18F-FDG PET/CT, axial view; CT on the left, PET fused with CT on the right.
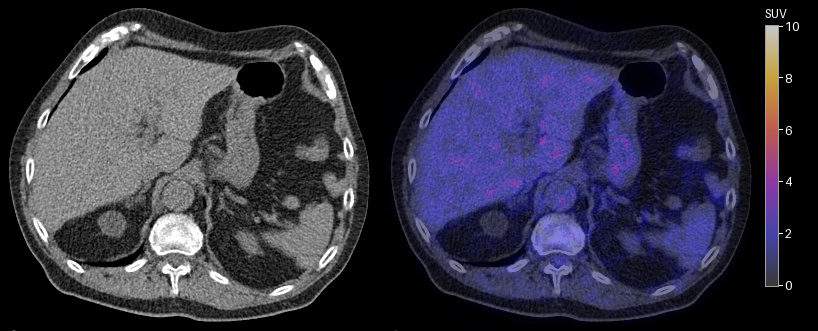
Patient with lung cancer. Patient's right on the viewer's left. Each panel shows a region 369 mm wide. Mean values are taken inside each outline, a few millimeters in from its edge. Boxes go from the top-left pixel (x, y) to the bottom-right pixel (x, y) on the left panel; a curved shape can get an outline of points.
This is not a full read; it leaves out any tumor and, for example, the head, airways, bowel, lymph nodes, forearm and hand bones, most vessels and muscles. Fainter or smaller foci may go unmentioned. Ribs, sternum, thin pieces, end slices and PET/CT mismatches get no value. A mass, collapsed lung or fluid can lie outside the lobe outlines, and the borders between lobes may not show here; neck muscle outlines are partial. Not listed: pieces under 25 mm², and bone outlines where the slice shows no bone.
Abdomen.
| Structure | Location | Uptake |
|---|---|---|
| left adrenal gland | (218, 193) to (231, 213) | - |
| right adrenal gland | (126, 182) to (149, 205) | - |
| left kidney | (236, 229) to (262, 255) | - |
| liver | (33, 46) to (237, 230) | SUVmean 1.9 |
| right lower lobe | (115, 254) to (135, 264) and (84, 52) to (103, 68) | - |
| spleen | (263, 202) to (334, 267) | SUVmean 1.7 |
| stomach | (212, 62) to (285, 187) | SUVmean 1.2 |
| aorta | (163, 180) to (194, 210) | SUVmean 1.8 |
| inferior vena cava | (143, 163) to (165, 181) | - |
| portal and splenic vein | (139, 126) to (154, 145) and (263, 213) to (277, 222) | - |
| left deep back muscles | (181, 274) to (254, 307) | SUVmean 0.9 |
| right deep back muscles | (93, 273) to (168, 296) | SUVmean 0.9 |
| vertebra | (150, 217) to (202, 255) and (163, 265) to (188, 293) | SUVmean 1.5 |
| right ribs | outline (92, 45) (97, 49) (94, 56) (70, 78) (73, 66) (78, 62) (79, 57) and (38, 109) to (49, 127) and (27, 157) to (32, 181) and (33, 217) to (46, 241) and (124, 259) to (145, 271) and (67, 260) to (83, 272) | - |
| left ribs | (327, 84) to (334, 98) and (344, 137) to (352, 156) and (344, 188) to (352, 207) and (320, 246) to (337, 267) and (210, 271) to (228, 282) and (270, 285) to (292, 295) | - |